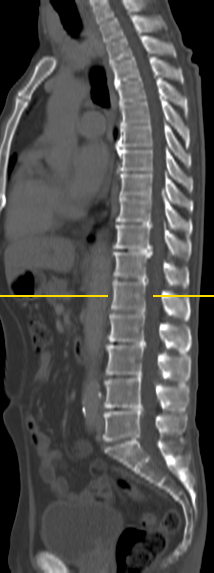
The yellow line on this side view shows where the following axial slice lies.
The line runs through the body of L1.
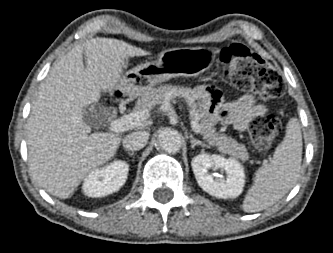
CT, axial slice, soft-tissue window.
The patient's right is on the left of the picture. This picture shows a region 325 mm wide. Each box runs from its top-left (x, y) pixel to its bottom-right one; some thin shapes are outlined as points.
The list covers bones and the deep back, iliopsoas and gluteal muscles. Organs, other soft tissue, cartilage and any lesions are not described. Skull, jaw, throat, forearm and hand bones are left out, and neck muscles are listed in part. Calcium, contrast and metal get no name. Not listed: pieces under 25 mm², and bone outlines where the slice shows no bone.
| Structure | Location |
|---|---|
| L1 vertebra | outline (158, 155) (177, 161) (182, 170) (180, 189) (191, 199) (185, 206) (169, 207) (165, 231) (160, 209) (148, 205) (145, 208) (130, 206) (143, 197) (146, 186) (144, 167) |
| left 8th rib | (284, 67) to (294, 85) |
| left 9th rib | (301, 110) to (306, 125) |
| left 10th rib | (307, 144) to (312, 160) |
| left 11th rib | (287, 186) to (299, 200) |
| left 12th rib | (243, 213) to (259, 219) |
| right 8th rib | (38, 64) to (49, 78) |
| right 9th rib | (24, 103) to (29, 115) |
| right 10th rib | (21, 139) to (26, 158) |
| right 11th rib | (39, 190) to (52, 202) |
| right 12th rib | (78, 212) to (95, 215) |
| left deep back muscles | (170, 206) to (237, 234) |
| right deep back muscles | (99, 212) to (160, 234) |